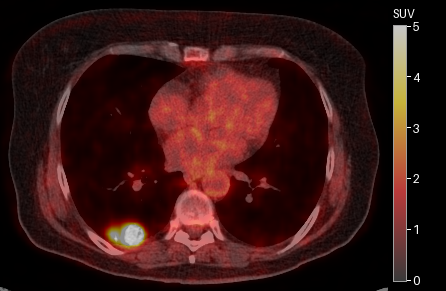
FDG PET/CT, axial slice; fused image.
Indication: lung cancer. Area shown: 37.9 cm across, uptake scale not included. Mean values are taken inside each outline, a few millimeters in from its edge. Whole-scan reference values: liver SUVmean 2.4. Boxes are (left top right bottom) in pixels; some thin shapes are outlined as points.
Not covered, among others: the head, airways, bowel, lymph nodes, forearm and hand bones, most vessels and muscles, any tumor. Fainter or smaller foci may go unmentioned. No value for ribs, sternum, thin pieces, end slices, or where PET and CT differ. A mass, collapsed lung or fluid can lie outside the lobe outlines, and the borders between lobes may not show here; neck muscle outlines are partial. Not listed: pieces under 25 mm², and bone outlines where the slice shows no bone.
Thoracic level.
Left lower lobe (216 160 324 246): SUVmean 0.5, well below the liver. Right lower lobe (66 147 184 238): SUVmean 0.6, well below the liver. The right middle lobe is at (62 56 182 175), SUVmean 0.4, well below the liver. Left upper lobe (248 59 327 173): SUVmean 0.4, well below the liver. Myocardium, outline 253,77 272,80 281,96 281,106 266,141 258,149 245,152 240,147 252,142 267,121 270,112 267,91 259,86 251,87 227,110 213,109 213,105, SUVmean 1.3, below the liver. Left atrium (167 130 239 173): SUVmean 1.7, below the liver. Right atrium (148 85 189 133): SUVmean 1.5, below the liver. Left ventricle, (208 87 269 146), SUVmean 1.7, below the liver. Right ventricle, (177 67 249 106), SUVmean 1.3, below the liver. Aorta (202 170 229 196) and (193 113 198 124): SUVmean 1.7, below the liver. Left deep back muscles, (199 245 244 264), SUVmean 0.9. The right deep back muscles are at (142 244 187 263), SUVmean 0.9. Sternum: (182 48 208 60). Vertebrae (parts of three levels): (176 204 213 226) and (177 231 187 236) and (202 233 212 236) and (174 236 213 250) and (190 254 193 263). The right ribs are at (57 87 69 126) and (57 165 69 199) and (165 220 176 238) and (88 231 122 253). The left ribs are at (279 51 286 56) and (319 87 332 119) and (325 150 333 179) and outline 317,207 315,219 307,232 289,249 277,253 277,251 283,250 293,241 297,231 304,226 308,217 and (212 221 223 239).
There is a focus of increased uptake in the chest, right of the midline, next to the right lower lobe (peak above SUV 5, the top of the scale), at (108 223 144 246).